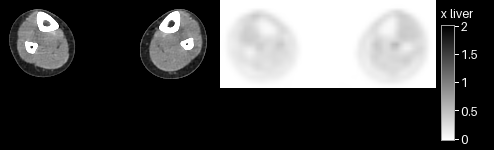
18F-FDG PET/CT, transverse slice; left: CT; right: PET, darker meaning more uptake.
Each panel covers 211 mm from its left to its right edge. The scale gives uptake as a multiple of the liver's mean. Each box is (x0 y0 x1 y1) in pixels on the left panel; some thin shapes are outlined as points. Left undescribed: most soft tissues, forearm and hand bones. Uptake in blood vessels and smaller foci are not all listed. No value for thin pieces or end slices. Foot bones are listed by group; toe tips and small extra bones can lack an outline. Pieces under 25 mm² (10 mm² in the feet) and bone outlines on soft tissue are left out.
Lower legs.
[{"structure": "left fibula", "location": "(181 38 193 50)"}, {"structure": "right fibula", "location": "(25 41 37 53)"}, {"structure": "left tibia", "location": "(159 11 180 33)", "uptake": "about 0.1 x liver"}, {"structure": "right tibia", "location": "(36 11 58 32)", "uptake": "about 0.1 x liver"}]